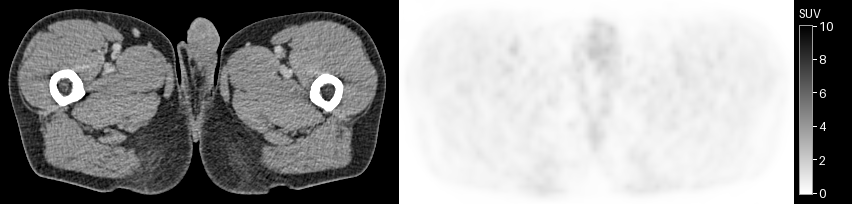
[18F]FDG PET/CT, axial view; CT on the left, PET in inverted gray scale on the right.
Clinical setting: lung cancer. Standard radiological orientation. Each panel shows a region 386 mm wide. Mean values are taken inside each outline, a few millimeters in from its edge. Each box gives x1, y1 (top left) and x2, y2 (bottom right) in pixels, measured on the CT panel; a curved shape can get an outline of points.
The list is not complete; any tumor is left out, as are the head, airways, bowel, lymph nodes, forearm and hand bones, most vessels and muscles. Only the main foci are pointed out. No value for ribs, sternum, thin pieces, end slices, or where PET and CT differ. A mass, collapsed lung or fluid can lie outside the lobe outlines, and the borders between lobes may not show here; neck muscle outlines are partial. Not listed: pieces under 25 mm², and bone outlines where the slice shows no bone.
Level of the upper thighs, below the pelvic bones.
Outlined structures:
- Left gluteus maximus: x1=268 y1=121 x2=348 y2=170; SUVmean 0.5
- Right gluteus maximus: x1=44 y1=118 x2=134 y2=174; SUVmean 0.6
- Left femur: x1=310 y1=73 x2=342 y2=110; SUVmean 0.7
- Right femur: x1=49 y1=69 x2=84 y2=105; SUVmean 0.8